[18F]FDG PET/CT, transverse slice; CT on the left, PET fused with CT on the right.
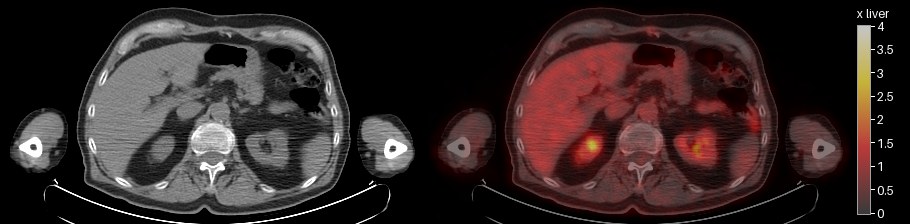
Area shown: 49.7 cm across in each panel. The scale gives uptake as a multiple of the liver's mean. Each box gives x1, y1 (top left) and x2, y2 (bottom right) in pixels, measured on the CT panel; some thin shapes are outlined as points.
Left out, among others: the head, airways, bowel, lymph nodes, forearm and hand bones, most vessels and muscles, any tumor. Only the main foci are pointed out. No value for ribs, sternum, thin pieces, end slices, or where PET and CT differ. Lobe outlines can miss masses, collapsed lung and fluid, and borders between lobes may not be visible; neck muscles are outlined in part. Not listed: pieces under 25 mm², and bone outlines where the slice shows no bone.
The slice passes through the abdomen.
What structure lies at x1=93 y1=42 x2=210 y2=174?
Liver, mean uptake on this slice 1.1 times the whole liver's mean.
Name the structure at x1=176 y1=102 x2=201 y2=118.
IVC, about 0.9 x liver.
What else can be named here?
Left kidney: x1=246 y1=129 x2=288 y2=166; about 1.2 x liver
Left ribs: x1=326 y1=81 x2=330 y2=93 and x1=331 y1=106 x2=336 y2=115 and x1=334 y1=133 x2=338 y2=144 and x1=303 y1=176 x2=316 y2=187 and x1=261 y1=185 x2=274 y2=191
Pancreas: outline 224,71 259,84 263,90 259,104 251,104 244,96 246,92 232,77 214,78 217,73; about 0.6 x liver
Aorta: x1=208 y1=102 x2=229 y2=120; about 0.9 x liver
Left paraspinal muscles: x1=217 y1=172 x2=264 y2=203; about 0.4 x liver
Right ribs: x1=100 y1=71 x2=106 y2=85 and x1=88 y1=105 x2=93 y2=116 and x1=89 y1=138 x2=95 y2=152 and x1=115 y1=177 x2=129 y2=186 and x1=155 y1=182 x2=167 y2=188
Right humerus: x1=20 y1=137 x2=41 y2=157; about 0.2 x liver
Vertebra: x1=192 y1=124 x2=234 y2=154 and x1=200 y1=163 x2=223 y2=185
Right kidney: x1=151 y1=135 x2=173 y2=160; about 2.3 x liver
Left adrenal: x1=238 y1=108 x2=248 y2=114
Spleen: x1=302 y1=135 x2=330 y2=177; about 0.6 x liver
Stomach with its contents: x1=203 y1=43 x2=260 y2=81; about 0.5 x liver
Portal or splenic vein: x1=156 y1=97 x2=175 y2=106 and x1=237 y1=90 x2=245 y2=100
Right paraspinal muscles: x1=154 y1=174 x2=206 y2=200; about 0.4 x liver
Left humerus: x1=384 y1=139 x2=406 y2=158; about 0.2 x liver
Increased uptake in or close to the left kidney lies at x1=266 y1=144 x2=271 y2=154; up to 2.6 x liver. Increased uptake in or close to the right kidney lies at x1=159 y1=140 x2=169 y2=150; up to 3.3 x liver.